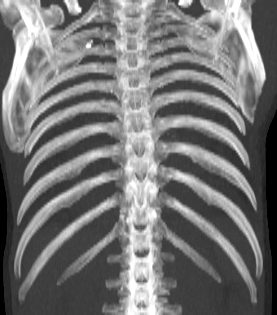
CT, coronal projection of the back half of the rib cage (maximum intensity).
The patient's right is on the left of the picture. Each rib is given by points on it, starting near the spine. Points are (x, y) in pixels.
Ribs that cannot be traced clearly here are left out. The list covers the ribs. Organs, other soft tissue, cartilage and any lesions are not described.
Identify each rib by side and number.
Right 1st rib: (104, 7)
Right 2nd rib: (103, 18)
Right 3rd rib: (102, 34) (82, 32)
Right 4th rib: (102, 51)
Right 5th rib: (103, 68) (82, 69) (62, 80)
Right 6th rib: (104, 85) (83, 87) (63, 95)
Right 7th rib: (106, 104) (85, 106) (65, 114)
Right 8th rib: (108, 127) (87, 130) (67, 140)
Right 9th rib: (109, 151) (89, 157) (69, 170)
Right 10th rib: (110, 175) (90, 183) (69, 197)
Right 11th rib: (111, 201) (90, 214) (69, 230)
Right 12th rib: (111, 235) (91, 253) (70, 270)
Left 1st rib: (162, 8)
Left 2nd rib: (161, 19)
Left 3rd rib: (161, 31)
Left 4th rib: (161, 46) (180, 43)
Left 5th rib: (161, 61) (182, 56)
Left 6th rib: (162, 79) (182, 74) (204, 78)
Left 7th rib: (164, 98) (184, 95) (205, 99)
Left 8th rib: (166, 123) (187, 121) (208, 128)
Left 9th rib: (168, 148) (188, 150) (210, 161)
Left 10th rib: (169, 174) (190, 181) (211, 195)
Left 11th rib: (169, 200) (190, 214) (211, 230)
Left 12th rib: (169, 235) (191, 252) (212, 271)